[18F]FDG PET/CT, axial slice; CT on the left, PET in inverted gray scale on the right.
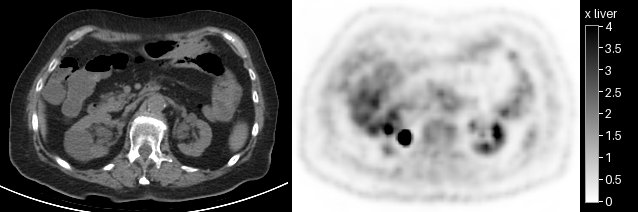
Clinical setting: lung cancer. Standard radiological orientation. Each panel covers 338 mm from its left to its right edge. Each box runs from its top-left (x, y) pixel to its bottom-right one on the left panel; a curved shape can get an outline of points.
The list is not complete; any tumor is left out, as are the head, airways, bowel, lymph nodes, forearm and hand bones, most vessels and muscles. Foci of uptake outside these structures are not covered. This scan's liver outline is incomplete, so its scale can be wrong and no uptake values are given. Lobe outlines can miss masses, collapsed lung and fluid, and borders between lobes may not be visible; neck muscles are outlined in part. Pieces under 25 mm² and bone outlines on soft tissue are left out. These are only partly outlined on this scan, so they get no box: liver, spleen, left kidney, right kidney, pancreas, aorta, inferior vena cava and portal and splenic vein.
Abdomen.
| Structure | Location |
|---|---|
| gallbladder | (43, 80) to (56, 102) |
| stomach with its contents | (198, 42) to (208, 47) |
| left paraspinal muscles | (150, 163) to (196, 185) |
| right paraspinal muscles | (92, 163) to (139, 186) |
| vertebrae (parts of two levels) | (127, 117) to (170, 167) and (140, 177) to (148, 184) |
| right ribs | (49, 62) to (55, 70) and (36, 80) to (42, 90) and (32, 114) to (36, 130) and (55, 157) to (69, 168) and (103, 164) to (113, 169) |
| left ribs | (249, 69) to (254, 79) and (253, 91) to (257, 102) and (252, 123) to (257, 135) and (228, 154) to (239, 165) and (182, 167) to (197, 171) |